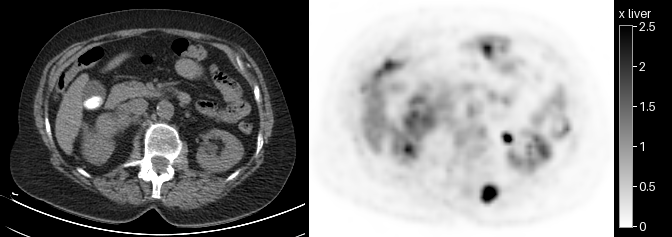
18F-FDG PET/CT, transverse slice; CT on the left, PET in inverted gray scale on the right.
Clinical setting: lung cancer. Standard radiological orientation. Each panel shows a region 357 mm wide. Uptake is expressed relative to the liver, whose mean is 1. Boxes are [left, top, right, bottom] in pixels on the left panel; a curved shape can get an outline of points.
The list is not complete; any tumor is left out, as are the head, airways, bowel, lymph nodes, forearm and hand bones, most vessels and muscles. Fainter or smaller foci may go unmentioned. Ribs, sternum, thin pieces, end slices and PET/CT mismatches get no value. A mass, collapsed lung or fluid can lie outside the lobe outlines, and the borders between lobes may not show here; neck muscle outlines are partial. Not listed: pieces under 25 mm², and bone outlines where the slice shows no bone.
The slice passes through the abdomen.
Gallbladder [82, 80, 104, 99]: mean uptake 0.6 times the liver's. Left kidney [196, 129, 244, 171]: mean uptake 1.2 times the liver's. The right kidney is at [82, 127, 113, 164], mean uptake 1.4 times the liver's. Liver [55, 75, 88, 153] and [108, 52, 129, 67]: here 1.0 times the whole liver's mean. The pancreas is at [121, 81, 153, 97], mean uptake 0.7 times the liver's. Aorta [156, 100, 173, 119]: mean uptake 0.8 times the liver's. The inferior vena cava is at [123, 98, 148, 114], mean uptake 0.9 times the liver's. Left deep back muscles [163, 181, 214, 208]: mean uptake 0.3 times the liver's away from the focus. Right deep back muscles [98, 176, 149, 202]: mean uptake 0.3 times the liver's. Left psoas at [181, 150, 186, 167]. The right psoas is at [133, 143, 139, 157]. Vertebrae (parts of two levels) [125, 124, 180, 179] and [167, 166, 173, 176] and [146, 170, 168, 197]: mean uptake 0.7 times the liver's. The right ribs are at [46, 120, 49, 135] and [78, 168, 88, 176]. Left ribs: [257, 134, 262, 152] and [227, 171, 238, 180].
Increased uptake in or close to the left kidney lies at [195, 134, 202, 141]; peak over 2.5 x liver, where the scale ends. On PET there is increased uptake at [97, 147, 101, 151], in or next to the right kidney (peak uptake 2.4 times the liver's mean).
Focal uptake in the left deep back muscles, at [173, 186, 187, 200]: peak over 2.5 x liver, where the scale ends.
Further areas of uptake in the abdomen or pelvis: [175, 46, 180, 51]; peak uptake 2.4 times the liver's mean.